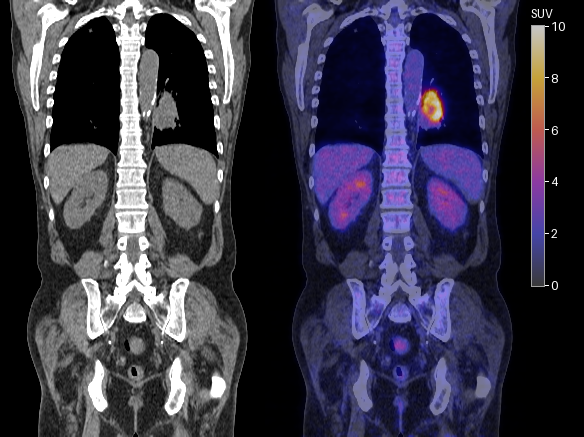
[18F]FDG PET/CT, coronal slice; CT on the left, PET fused with CT on the right.
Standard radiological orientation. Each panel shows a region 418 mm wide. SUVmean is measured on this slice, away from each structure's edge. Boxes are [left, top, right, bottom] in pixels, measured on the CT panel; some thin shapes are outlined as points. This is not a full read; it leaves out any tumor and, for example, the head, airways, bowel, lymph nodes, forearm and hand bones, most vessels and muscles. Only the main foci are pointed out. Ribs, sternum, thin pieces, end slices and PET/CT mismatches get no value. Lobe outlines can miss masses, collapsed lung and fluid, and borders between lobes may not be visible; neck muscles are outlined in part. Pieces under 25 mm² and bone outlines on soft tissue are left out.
The plane lies in the back part of the trunk.
| Structure | Location | Uptake |
|---|---|---|
| left kidney | [162, 178, 201, 228] | SUVmean 3.4 |
| right kidney | [64, 169, 106, 228] | SUVmean 3.6 |
| liver | [48, 144, 108, 203] | SUVmean 2.8 |
| left lower lobe | [152, 68, 217, 155] | SUVmean 0.7 |
| right lower lobe | [50, 66, 119, 153] | SUVmean 0.6 |
| left upper lobe | [144, 13, 206, 80] | SUVmean 0.7 |
| right upper lobe | [57, 17, 118, 80] | SUVmean 0.7 |
| spleen | [155, 144, 218, 203] | SUVmean 2.5 |
| aorta | [139, 51, 159, 115] | SUVmean 2.3 |
| right deep back muscles | [111, 0, 121, 3] | - |
| left gluteus maximus | [222, 345, 234, 372] and [203, 416, 211, 436] | SUVmean 0.8 |
| right gluteus maximus | [36, 319, 61, 374] and [67, 414, 73, 430] | SUVmean 0.6 |
| left gluteus medius | [186, 283, 234, 355] | SUVmean 0.8 |
| right gluteus medius | [59, 281, 85, 338] | SUVmean 0.8 |
| left psoas | [148, 206, 164, 245] | SUVmean 0.8 |
| right psoas | [101, 201, 113, 250] | SUVmean 0.8 |
| left ilium | [165, 278, 188, 340] | SUVmean 1.8 |
| left hip bone | [164, 358, 185, 413] | SUVmean 1.1 |
| right ilium | [81, 278, 103, 338] | SUVmean 1.7 |
| right hip bone | [88, 360, 107, 410] | SUVmean 0.9 |
| sacrum | [144, 293, 169, 331] and [100, 294, 124, 329] and [123, 306, 144, 322] | SUVmean 1.8 |
| right clavicle | [64, 0, 75, 5] | - |
| left femur | [210, 375, 225, 397] | - |
| left humerus | [216, 0, 235, 7] | - |
| right humerus | [34, 0, 38, 1] | - |
| left scapula | outline 195,0 215,0 219,6 229,8 228,38 233,70 231,91 227,102 223,102 225,69 218,26 207,10 198,10 | SUVmean 0.9 |
| right scapula | outline 48,2 59,11 66,9 66,12 63,18 50,23 45,32 36,83 38,108 35,110 31,98 30,68 34,45 39,40 42,31 42,19 38,11 | SUVmean 1.0 |
| vertebrae (parts of 17 levels) | [116, 0, 141, 10] and [109, 8, 124, 18] and [133, 8, 146, 18] and [119, 24, 140, 38] and [121, 41, 140, 55] and [120, 54, 138, 70] and [120, 71, 136, 85] and [121, 86, 136, 100] and [120, 101, 138, 115] and [121, 118, 140, 130] and [120, 133, 143, 147] and [118, 150, 143, 166] and [116, 169, 144, 185] and [115, 189, 146, 207] and [116, 212, 145, 232] and [117, 236, 126, 248] and [139, 236, 148, 248] and [113, 253, 130, 284] and [135, 255, 150, 284] and [104, 261, 107, 265] and [116, 272, 151, 293] | SUVmean 2.4 |
| right ribs | outline 102,8 108,9 110,11 109,14 94,16 75,27 80,19 and [113, 24, 118, 31] and [59, 38, 66, 46] and [116, 38, 119, 44] and [52, 54, 59, 63] and [50, 71, 56, 80] and [46, 86, 53, 93] and [46, 99, 52, 106] and [46, 116, 51, 127] and [45, 143, 49, 155] and [43, 176, 47, 187] and [50, 208, 52, 220] | - |
| left ribs | [147, 8, 160, 14] and [174, 15, 190, 25] and [140, 23, 145, 31] and [197, 34, 204, 42] and [141, 38, 143, 44] and [205, 51, 211, 57] and [207, 66, 214, 72] and [208, 83, 215, 87] and [211, 96, 218, 104] and [214, 116, 218, 128] and [217, 143, 221, 153] and [218, 169, 221, 181] and [215, 201, 218, 211] | - |
On PET there is increased uptake at [171, 188, 183, 196] and [176, 203, 183, 205], in or next to the left kidney (highest among them: peak SUV 5.2 in this picture). Increased uptake in or close to the right kidney lies at [75, 212, 82, 220] and [81, 178, 104, 190]; highest among them: peak SUV 6.2 in this picture.
Increased uptake in the chest, left of the midline, next to the left lower lobe and the aorta covers [155, 88, 179, 123] (peak above SUV 10, the top of the scale).